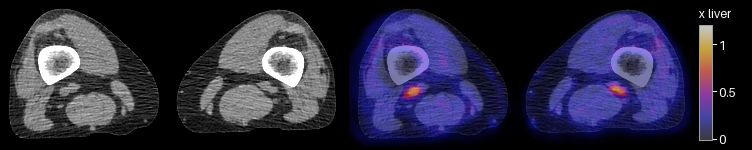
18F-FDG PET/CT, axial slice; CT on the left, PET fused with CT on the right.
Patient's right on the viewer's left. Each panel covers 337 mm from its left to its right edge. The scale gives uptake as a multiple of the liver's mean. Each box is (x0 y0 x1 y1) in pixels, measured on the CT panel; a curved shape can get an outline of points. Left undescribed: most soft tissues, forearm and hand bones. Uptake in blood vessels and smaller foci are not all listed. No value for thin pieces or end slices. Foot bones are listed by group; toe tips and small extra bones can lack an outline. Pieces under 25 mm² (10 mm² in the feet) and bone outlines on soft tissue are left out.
The slice passes through the thighs.
Outlined structures:
Left femur: (262 47 303 86); mean uptake 0.1 times the liver's
Right femur: (38 45 79 84); mean uptake 0.1 times the liver's